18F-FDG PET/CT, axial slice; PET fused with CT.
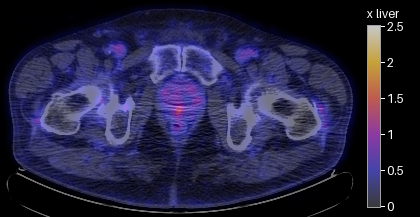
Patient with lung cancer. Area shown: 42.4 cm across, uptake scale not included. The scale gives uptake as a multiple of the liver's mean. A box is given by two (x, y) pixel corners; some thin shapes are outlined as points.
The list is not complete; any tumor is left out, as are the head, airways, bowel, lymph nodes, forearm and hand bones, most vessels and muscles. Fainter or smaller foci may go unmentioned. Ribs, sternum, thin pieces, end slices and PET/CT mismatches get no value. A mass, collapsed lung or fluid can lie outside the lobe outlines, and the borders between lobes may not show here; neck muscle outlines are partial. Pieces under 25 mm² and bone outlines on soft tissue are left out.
Pelvic level.
Left femoral artery at (249, 51)-(257, 57). Right femoral artery at (105, 46)-(113, 53). The left femoral vein is at (235, 49)-(247, 62). The right femoral vein is at (114, 45)-(125, 57). Left gluteus maximus (195, 144)-(319, 182): mean uptake 0.2 times the liver's. Right gluteus maximus (33, 138)-(156, 180): mean uptake 0.2 times the liver's. The left iliopsoas is at (260, 53)-(291, 88), mean uptake 0.2 times the liver's. Right iliopsoas (77, 49)-(98, 76): mean uptake 0.2 times the liver's. The left ischium is at (227, 104)-(259, 151), mean uptake 0.2 times the liver's. Left pubic bone, (182, 46)-(221, 85), mean uptake 0.4 times the liver's. Right ischium, (101, 98)-(133, 144), mean uptake 0.3 times the liver's. The right pubic bone is at (149, 45)-(180, 82), mean uptake 0.4 times the liver's. Left femur, (244, 81)-(320, 139), mean uptake 0.1 times the liver's. Right femur (40, 85)-(115, 134): mean uptake 0.2 times the liver's.